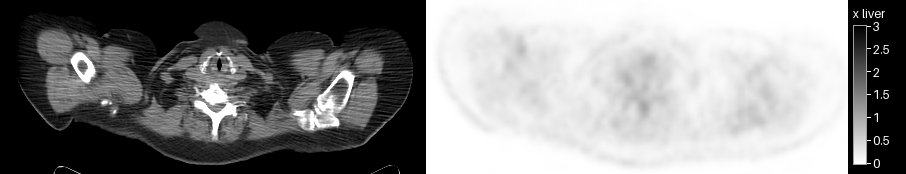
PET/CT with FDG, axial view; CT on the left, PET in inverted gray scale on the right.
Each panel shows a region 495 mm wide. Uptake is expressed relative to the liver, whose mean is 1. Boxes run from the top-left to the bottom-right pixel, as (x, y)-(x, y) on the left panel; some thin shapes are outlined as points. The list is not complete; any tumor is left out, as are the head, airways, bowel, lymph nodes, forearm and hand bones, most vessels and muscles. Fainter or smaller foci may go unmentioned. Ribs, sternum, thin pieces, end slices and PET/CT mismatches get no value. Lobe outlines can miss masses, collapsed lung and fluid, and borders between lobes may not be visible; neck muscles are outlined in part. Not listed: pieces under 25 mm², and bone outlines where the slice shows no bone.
Level of the lower cervical spine.
[{"structure": "left deep back muscles (part)", "location": "(220, 118)-(241, 138)", "uptake": "mean uptake 0.4 times the liver's"}, {"structure": "right deep back muscles (part)", "location": "(184, 114)-(208, 136)", "uptake": "mean uptake 0.5 times the liver's"}, {"structure": "left clavicle", "location": "(296, 112)-(314, 129)"}, {"structure": "left humerus", "location": "(317, 70)-(353, 115)", "uptake": "mean uptake 0.5 times the liver's"}, {"structure": "right humerus", "location": "(72, 53)-(93, 82)", "uptake": "mean uptake 0.5 times the liver's"}, {"structure": "left scapula", "location": "(314, 107)-(337, 127)"}, {"structure": "cervical vertebrae (parts of two levels)", "location": "(195, 86)-(225, 103) and (221, 96)-(227, 101) and outline (195, 101) (198, 104) (202, 102) (214, 113) (220, 112) (228, 103) (237, 101) (245, 103) (237, 106) (233, 115) (226, 114) (220, 119) (214, 135) (212, 118) (196, 107)"}]